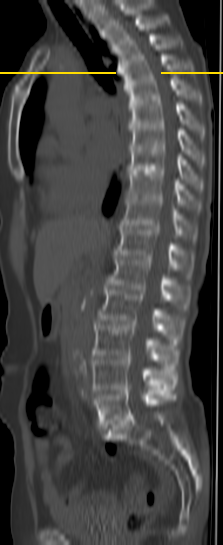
Sagittal CT along the spine; the yellow line, broken over the vertebra, marks the level of the next picture.
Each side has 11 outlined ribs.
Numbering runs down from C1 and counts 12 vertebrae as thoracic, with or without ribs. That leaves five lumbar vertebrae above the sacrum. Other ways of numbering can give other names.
The line crosses the T5 vertebral body.
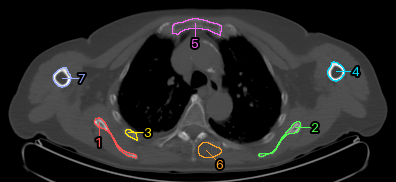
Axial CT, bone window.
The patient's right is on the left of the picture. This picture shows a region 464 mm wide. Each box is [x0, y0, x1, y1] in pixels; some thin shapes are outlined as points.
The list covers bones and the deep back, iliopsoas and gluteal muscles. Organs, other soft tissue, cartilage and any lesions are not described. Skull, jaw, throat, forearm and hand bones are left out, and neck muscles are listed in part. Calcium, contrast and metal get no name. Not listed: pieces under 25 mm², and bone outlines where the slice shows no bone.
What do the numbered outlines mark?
1: right scapula
2: left scapula
3: right 5th rib
4: left humerus
5: sternum
6: left deep back muscles
7: right humerus
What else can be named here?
T5 vertebra: [182, 96, 205, 127] and [190, 135, 205, 160] and [179, 134, 188, 140]
Part of T6: [211, 142, 219, 146] and [197, 133, 204, 138] and [181, 132, 187, 136]
Left 2nd rib: [264, 57, 273, 75]
Left 3rd rib: [282, 93, 286, 104]
Left 4th rib: [278, 114, 284, 125]
Left 5th rib: [262, 133, 273, 142]
Left 6th rib: [223, 142, 237, 147] and [206, 125, 212, 132]
Right 2nd rib: [120, 65, 128, 80]
Right 3rd rib: [111, 95, 116, 104]
Right 4th rib: [113, 111, 120, 122]
Right 6th rib: [159, 126, 179, 145]
Right deep back muscles: [166, 140, 189, 156]